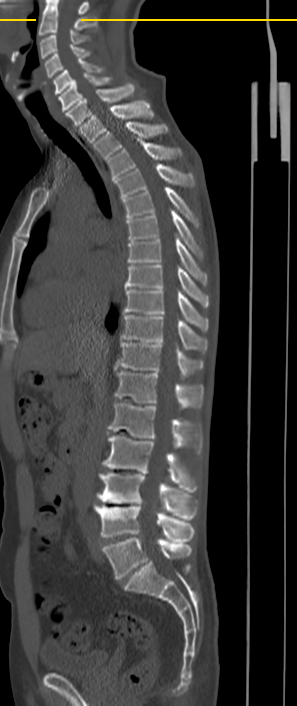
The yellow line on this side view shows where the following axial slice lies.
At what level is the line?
Level: C2.
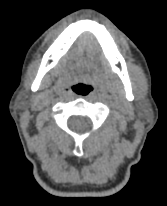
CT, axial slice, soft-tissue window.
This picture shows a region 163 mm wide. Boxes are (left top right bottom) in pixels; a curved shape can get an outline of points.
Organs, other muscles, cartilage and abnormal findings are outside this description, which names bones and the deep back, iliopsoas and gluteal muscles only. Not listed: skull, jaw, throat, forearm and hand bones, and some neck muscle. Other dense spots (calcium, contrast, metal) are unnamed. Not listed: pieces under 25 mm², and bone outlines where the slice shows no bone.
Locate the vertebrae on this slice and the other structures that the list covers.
C2 vertebra: (53 99 109 130) and (71 133 86 155)